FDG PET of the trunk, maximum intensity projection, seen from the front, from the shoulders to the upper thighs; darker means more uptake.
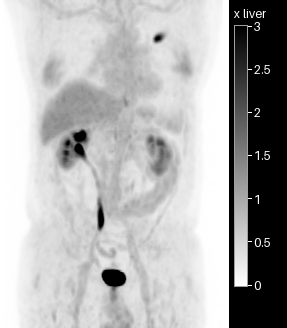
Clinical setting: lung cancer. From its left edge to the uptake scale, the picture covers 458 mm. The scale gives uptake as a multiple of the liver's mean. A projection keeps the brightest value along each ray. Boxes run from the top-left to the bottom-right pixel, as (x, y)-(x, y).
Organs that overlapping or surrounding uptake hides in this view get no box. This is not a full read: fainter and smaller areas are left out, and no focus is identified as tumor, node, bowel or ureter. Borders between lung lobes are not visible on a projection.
Organs that stand out:
Heart: (98, 59)-(167, 103); peak uptake 1.0 times the liver's mean
Liver: (40, 82)-(137, 148); projected value about 1.1 x the liver's mean
Right kidney: (54, 127)-(93, 178); peak above 3 times the liver's mean, the top of the scale
Left kidney: (140, 132)-(172, 183); peak uptake 2.2 times the liver's mean
Urinary bladder: (98, 267)-(126, 290); peak above 3 times the liver's mean, the top of the scale
A focus of increased uptake lies in the chest, left of the midline, at (152, 32)-(164, 43); peak above 3 times the liver's mean, the top of the scale.
Further areas of uptake project over the abdomen or pelvis at (96, 202)-(103, 230); peak above 3 times the liver's mean, the top of the scale.